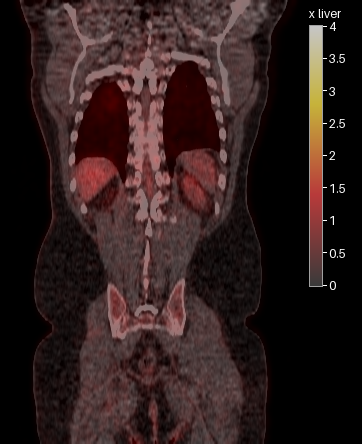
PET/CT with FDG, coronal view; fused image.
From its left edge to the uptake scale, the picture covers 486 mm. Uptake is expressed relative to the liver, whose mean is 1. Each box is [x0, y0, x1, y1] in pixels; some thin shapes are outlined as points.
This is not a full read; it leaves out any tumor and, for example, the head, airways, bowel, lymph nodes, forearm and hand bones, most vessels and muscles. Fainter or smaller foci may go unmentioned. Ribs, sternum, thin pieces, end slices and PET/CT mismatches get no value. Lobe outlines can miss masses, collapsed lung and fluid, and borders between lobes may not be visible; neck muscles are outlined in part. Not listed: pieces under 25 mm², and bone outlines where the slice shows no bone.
The plane lies in the back part of the trunk.
Outlined structures:
Left kidney: [184, 178, 204, 205]
Liver: [77, 159, 113, 199]; mean uptake on this slice 1.0 times the whole liver's mean
Left lower lobe: [163, 63, 219, 174]; mean uptake 0.4 times the liver's
Right lower lobe: [76, 84, 127, 180]; mean uptake 0.5 times the liver's
Spleen: [179, 150, 215, 193]; mean uptake 0.6 times the liver's
Left deep back muscles: [150, 219, 194, 305] and [152, 13, 173, 65]; mean uptake 0.2 times the liver's
Right deep back muscles: [99, 213, 143, 312] and [123, 22, 146, 68]; mean uptake 0.2 times the liver's
Left gluteus maximus: [166, 300, 239, 443]; mean uptake 0.2 times the liver's
Right gluteus maximus: [72, 297, 135, 443]; mean uptake 0.3 times the liver's
Left ilium: [167, 278, 185, 334]; mean uptake 0.6 times the liver's
Right ilium: [107, 285, 125, 334]; mean uptake 0.7 times the liver's
Sacrum: [117, 303, 173, 337]; mean uptake 0.5 times the liver's
Left scapula: outline 235,0 248,0 248,5 242,9 238,18 228,28 219,47 220,62 226,72 229,100 229,102 226,102 216,44 213,40 202,40 196,31 205,34 206,38 216,38 217,34 221,34 228,24 231,6
Right scapula: outline 65,3 68,3 74,9 78,30 83,34 84,38 90,38 91,41 92,38 93,41 94,38 104,38 105,34 109,34 104,43 92,43 91,46 85,47 85,55 77,66 74,75 71,102 70,81 75,63 78,56 81,55 83,47 73,27 72,19 65,8
Vertebrae (parts of 16 levels): [148, 22, 150, 27] and [147, 34, 150, 43] and [145, 50, 150, 55] and [161, 53, 168, 62] and [140, 59, 153, 71] and [125, 66, 164, 83] and [133, 81, 141, 93] and [149, 81, 156, 93] and [135, 103, 140, 118] and [149, 103, 156, 118] and [134, 119, 157, 137] and [134, 138, 158, 152] and [133, 153, 142, 171] and [149, 153, 159, 168] and [134, 172, 140, 187] and [155, 172, 161, 183] and [127, 191, 146, 218] and [151, 191, 166, 218] and [136, 209, 139, 218] and [157, 209, 165, 221] and [171, 216, 175, 221] and [146, 219, 151, 234] and [144, 241, 148, 259] and [143, 263, 146, 274] and [144, 278, 147, 287]; mean uptake 0.6 times the liver's
Right ribs: outline 108,66 122,66 124,69 123,74 120,71 116,71 115,74 103,74 102,77 94,77 93,80 89,80 86,83 88,75 91,75 92,72 100,72 101,69 107,69 and [119, 78, 130, 90] and [80, 91, 90, 102] and [127, 100, 134, 108] and [75, 113, 82, 121] and [130, 116, 135, 124] and [70, 131, 76, 143] and [130, 131, 134, 143] and [69, 153, 74, 165] and [127, 153, 132, 165] and [70, 178, 75, 190] and [126, 178, 132, 187] and [81, 203, 85, 212]
Left ribs: outline 171,53 187,53 188,56 203,56 204,59 208,59 209,68 206,68 205,65 200,65 199,62 195,62 194,58 174,58 and [165, 66, 173, 74] and [207, 78, 216, 90] and [158, 81, 165, 93] and [212, 97, 219, 105] and [157, 100, 162, 108] and [216, 113, 222, 121] and [157, 116, 162, 124] and [220, 128, 225, 140] and [157, 131, 162, 143] and [220, 150, 225, 162] and [160, 150, 165, 162] and [163, 172, 169, 183] and [218, 175, 225, 190] and [215, 203, 219, 215]